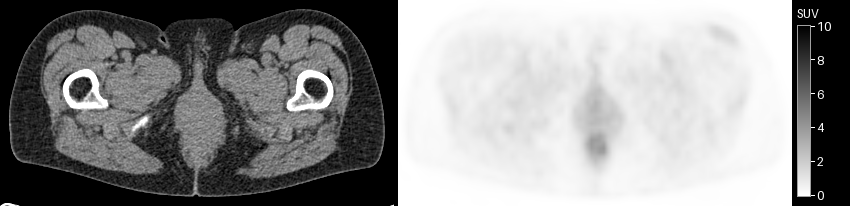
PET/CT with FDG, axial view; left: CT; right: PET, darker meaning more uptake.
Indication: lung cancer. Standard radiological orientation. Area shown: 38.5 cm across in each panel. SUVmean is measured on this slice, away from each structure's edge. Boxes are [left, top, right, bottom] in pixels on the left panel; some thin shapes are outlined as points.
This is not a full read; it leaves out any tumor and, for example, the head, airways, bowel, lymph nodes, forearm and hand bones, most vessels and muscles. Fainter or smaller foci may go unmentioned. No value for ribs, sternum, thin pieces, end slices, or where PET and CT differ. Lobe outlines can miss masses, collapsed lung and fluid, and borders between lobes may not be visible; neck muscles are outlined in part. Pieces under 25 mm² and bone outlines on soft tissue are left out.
Upper thighs.
Left gluteus maximus, [247, 122, 337, 177], SUVmean about 0.7. The right gluteus maximus is at [54, 119, 158, 172], SUVmean about 0.7. The right ischium is at [133, 116, 147, 131]. Left femur [287, 69, 333, 111]: SUVmean about 0.7. Right femur [63, 68, 107, 109]: SUVmean about 0.7.